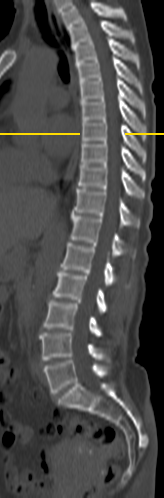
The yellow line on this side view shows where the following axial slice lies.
The line crosses the T8 vertebral body.
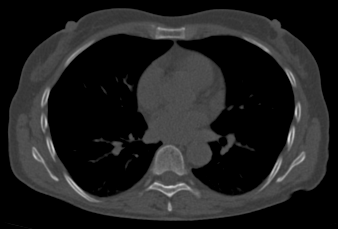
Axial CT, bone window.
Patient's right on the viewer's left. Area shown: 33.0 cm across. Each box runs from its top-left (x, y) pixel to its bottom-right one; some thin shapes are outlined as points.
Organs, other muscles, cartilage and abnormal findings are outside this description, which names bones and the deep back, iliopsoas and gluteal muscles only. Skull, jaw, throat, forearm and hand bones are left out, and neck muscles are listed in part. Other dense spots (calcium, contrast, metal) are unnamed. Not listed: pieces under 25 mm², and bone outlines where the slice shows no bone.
[{"structure": "T8 vertebra", "location": "(154, 146) to (184, 175) and (139, 183) to (199, 197)"}, {"structure": "left 4th rib", "location": "(245, 38) to (270, 54)"}, {"structure": "left 5th rib", "location": "(285, 69) to (296, 86)"}, {"structure": "left 6th rib", "location": "(296, 102) to (299, 121)"}, {"structure": "left 7th rib", "location": "(287, 127) to (293, 151)"}, {"structure": "left 8th rib", "location": "(259, 158) to (281, 191)"}, {"structure": "right 4th rib", "location": "(63, 42) to (90, 68)"}, {"structure": "right 5th rib", "location": "(40, 89) to (49, 106)"}, {"structure": "right 6th rib", "location": "(40, 115) to (45, 132)"}, {"structure": "right 7th rib", "location": "(46, 138) to (55, 161)"}, {"structure": "right 8th rib", "location": "(65, 175) to (101, 202)"}, {"structure": "sternum", "location": "(155, 27) to (185, 38)"}, {"structure": "left scapula", "location": "(277, 152) to (305, 181)"}, {"structure": "right scapula", "location": "(31, 147) to (57, 180)"}, {"structure": "left deep back muscles", "location": "(174, 193) to (210, 211)"}, {"structure": "right deep back muscles", "location": "(131, 192) to (164, 209)"}]